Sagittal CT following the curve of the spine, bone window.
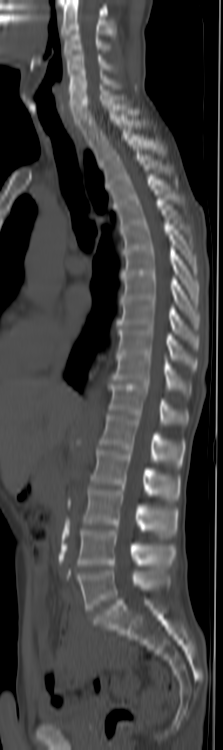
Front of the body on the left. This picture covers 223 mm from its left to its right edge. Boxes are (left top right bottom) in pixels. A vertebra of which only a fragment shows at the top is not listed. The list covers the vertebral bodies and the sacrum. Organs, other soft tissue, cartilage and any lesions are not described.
Vertebral bodies, top to bottom:
- C2: (61 0 78 34) (only partly shown)
- C3: (63 35 81 54)
- C4: (67 55 84 69)
- C5: (69 70 85 86)
- C6: (70 85 86 104)
- C7: (72 105 89 121)
- T1: (82 123 99 141)
- T2: (94 139 112 160)
- T3: (103 159 125 184)
- T4: (110 180 135 204)
- T5: (117 204 145 226)
- T6: (123 225 152 249)
- T7: (126 250 155 274)
- T8: (124 275 155 299)
- T9: (122 305 154 324)
- T10: (119 330 152 354)
- T11: (115 359 149 379)
- T12: (110 385 147 414)
- L1: (102 415 136 449)
- L2: (94 450 129 484)
- L3: (83 490 122 524)
- L4: (79 530 115 564)
- L5: (79 570 115 606)
- Sacrum and coccyx: (93 600 202 739)